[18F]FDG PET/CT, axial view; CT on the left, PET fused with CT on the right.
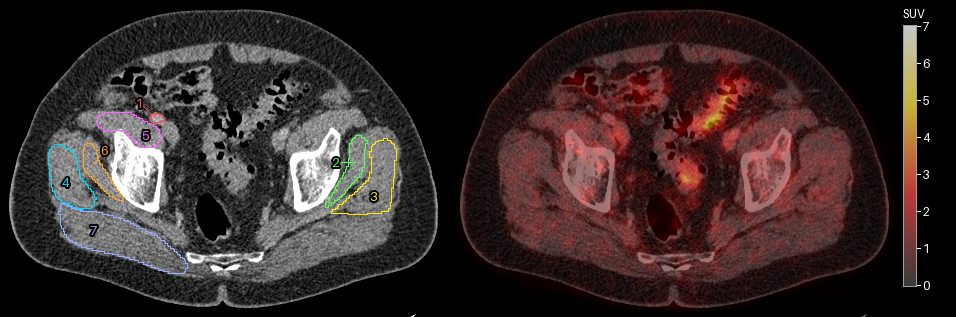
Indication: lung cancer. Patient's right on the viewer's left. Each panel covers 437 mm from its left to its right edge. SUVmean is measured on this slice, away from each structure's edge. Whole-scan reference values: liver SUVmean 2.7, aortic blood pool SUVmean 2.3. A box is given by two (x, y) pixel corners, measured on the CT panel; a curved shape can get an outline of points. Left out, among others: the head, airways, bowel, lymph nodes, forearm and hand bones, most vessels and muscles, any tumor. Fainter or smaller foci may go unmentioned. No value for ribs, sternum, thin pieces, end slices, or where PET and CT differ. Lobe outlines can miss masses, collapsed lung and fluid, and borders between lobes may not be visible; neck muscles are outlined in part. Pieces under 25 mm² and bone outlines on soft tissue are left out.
The slice passes through the pelvis.
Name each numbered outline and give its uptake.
1: right external iliac or femoral artery
2: left gluteus minimus, SUVmean 1.1
3: left gluteus medius, SUVmean 1.1
4: right gluteus medius, SUVmean 0.9
5: right iliopsoas, SUVmean 1.2
6: right gluteus minimus, SUVmean 0.9
7: right gluteus maximus, SUVmean 0.8
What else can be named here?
Left external iliac artery: (280, 126)-(290, 137)
Left external iliac vein: (272, 131)-(284, 150)
Right iliac vein: (161, 121)-(179, 143); SUVmean 1.9, below the liver
Left gluteus maximus: (260, 212)-(390, 277); SUVmean 0.7
Left iliopsoas: (288, 108)-(357, 148); SUVmean 1.0
Left ilium and acetabulum: (289, 129)-(339, 211); SUVmean 1.3
Right ilium and acetabulum: (112, 131)-(162, 211); SUVmean 1.1
Sacrum: (186, 252)-(262, 270); SUVmean 0.8